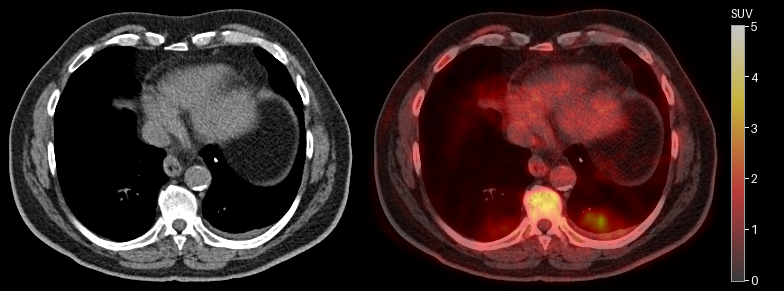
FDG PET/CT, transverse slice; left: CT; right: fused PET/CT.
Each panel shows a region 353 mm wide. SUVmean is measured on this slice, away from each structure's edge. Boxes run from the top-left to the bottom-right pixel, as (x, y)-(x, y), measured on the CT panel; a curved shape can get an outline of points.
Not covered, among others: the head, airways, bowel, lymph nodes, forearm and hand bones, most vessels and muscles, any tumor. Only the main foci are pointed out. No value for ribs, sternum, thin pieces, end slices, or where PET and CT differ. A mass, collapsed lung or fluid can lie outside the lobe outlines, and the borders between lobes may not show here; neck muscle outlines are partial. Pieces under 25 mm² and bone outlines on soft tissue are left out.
Chest.
[{"structure": "left lower lobe", "location": "outline (292, 105) (302, 110) (305, 155) (299, 186) (290, 207) (279, 220) (256, 232) (239, 237) (224, 235) (204, 217) (203, 201) (214, 176) (204, 161) (203, 151) (209, 147) (219, 148) (226, 164) (249, 184) (257, 187) (279, 184) (291, 172) (300, 144) (300, 122)", "uptake": "SUVmean 1.0"}, {"structure": "right lower lobe", "location": "(55, 105)-(166, 241)", "uptake": "SUVmean 0.6"}, {"structure": "right middle lobe", "location": "(55, 47)-(134, 124)", "uptake": "SUVmean 0.3"}, {"structure": "left upper lobe", "location": "outline (255, 48) (262, 48) (273, 56) (290, 74) (300, 97) (300, 106) (292, 104) (274, 89) (269, 71) (258, 60)"}, {"structure": "myocardium", "location": "(190, 82)-(242, 141)", "uptake": "SUVmean 1.4"}, {"structure": "right atrium", "location": "(144, 94)-(177, 136)", "uptake": "SUVmean 1.6"}, {"structure": "right ventricle", "location": "(161, 64)-(233, 112)", "uptake": "SUVmean 1.3"}, {"structure": "aorta", "location": "(184, 165)-(211, 189)", "uptake": "SUVmean 1.5"}, {"structure": "inferior vena cava", "location": "(143, 124)-(169, 147)"}, {"structure": "left deep back muscles", "location": "(184, 241)-(226, 264)", "uptake": "SUVmean 1.0"}, {"structure": "right deep back muscles", "location": "(134, 239)-(174, 261)", "uptake": "SUVmean 0.9"}, {"structure": "vertebrae (parts of two levels)", "location": "(158, 185)-(196, 235) and (174, 236)-(185, 247)", "uptake": "SUVmean 3.1"}, {"structure": "right ribs", "location": "(69, 48)-(92, 72) and (47, 90)-(59, 115) and (49, 144)-(56, 173) and outline (160, 218) (163, 224) (149, 243) (128, 249) (101, 246) (90, 240) (78, 226) (98, 239) (123, 244) (143, 236)"}, {"structure": "left ribs", "location": "(274, 46)-(286, 63) and (298, 77)-(308, 104) and (306, 133)-(311, 158) and outline (295, 201) (296, 207) (285, 224) (257, 246) (213, 245) (195, 226) (198, 218) (219, 238) (251, 241) (274, 227)"}]